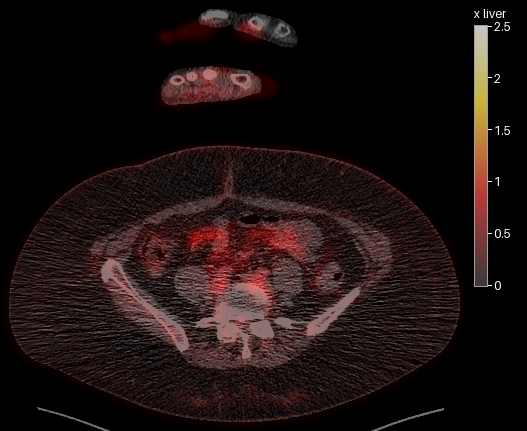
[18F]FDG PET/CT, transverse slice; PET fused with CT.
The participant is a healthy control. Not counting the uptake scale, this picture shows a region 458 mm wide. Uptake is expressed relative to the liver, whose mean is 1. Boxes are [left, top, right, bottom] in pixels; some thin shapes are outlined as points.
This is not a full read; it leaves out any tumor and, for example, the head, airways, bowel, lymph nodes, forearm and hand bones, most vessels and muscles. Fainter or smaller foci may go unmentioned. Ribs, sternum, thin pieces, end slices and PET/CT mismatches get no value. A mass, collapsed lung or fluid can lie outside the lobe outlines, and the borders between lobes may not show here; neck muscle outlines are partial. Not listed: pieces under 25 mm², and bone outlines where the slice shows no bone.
Level of the iliac crests.
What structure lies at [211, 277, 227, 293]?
Right iliac vein.
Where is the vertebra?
At [237, 283, 265, 302] and [254, 329, 265, 337] and [225, 331, 233, 341].
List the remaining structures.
Left iliac artery: [257, 268, 268, 274]
Right iliacus muscle: [137, 288, 165, 310]
Left psoas muscle: [273, 260, 301, 299]; about 0.2 x liver
Right gluteus medius: outline 109,286 121,289 155,318 167,332 168,341 163,342 126,316 112,302; about 0.2 x liver
Sacrum: [197, 304, 243, 335] and [251, 320, 271, 331] and [243, 340, 249, 355] and [250, 313, 260, 318] and [276, 318, 283, 323]; about 0.3 x liver
Right psoas muscle: [174, 266, 212, 304]; about 0.2 x liver
Left iliac vein: [240, 272, 270, 288]
Right iliac artery: [216, 266, 232, 277]
Right paraspinal muscles: [191, 335, 241, 367]; about 0.2 x liver
Right iliac bone: outline 109,258 118,261 126,277 144,298 181,326 187,339 185,350 180,351 167,330 114,280 103,279 101,270; about 0.3 x liver
Left paraspinal muscles: [253, 334, 304, 365]; about 0.2 x liver
Left iliac bone: outline 353,289 359,292 323,330 314,335 307,334 307,326 311,321; about 0.2 x liver